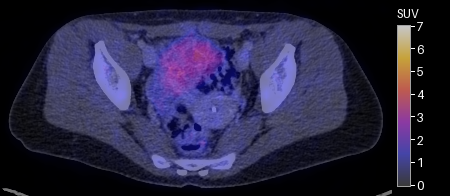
PET/CT with FDG, axial slice; PET fused with CT.
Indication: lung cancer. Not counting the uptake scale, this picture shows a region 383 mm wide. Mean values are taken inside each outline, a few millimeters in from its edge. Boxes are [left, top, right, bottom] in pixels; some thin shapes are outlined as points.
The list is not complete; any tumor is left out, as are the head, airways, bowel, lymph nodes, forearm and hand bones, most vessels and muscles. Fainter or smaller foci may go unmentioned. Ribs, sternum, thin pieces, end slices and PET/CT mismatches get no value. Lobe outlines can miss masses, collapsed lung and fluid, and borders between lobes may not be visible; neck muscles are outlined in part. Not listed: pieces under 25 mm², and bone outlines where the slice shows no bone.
Pelvic level.
| Structure | Location | Uptake |
|---|---|---|
| left external iliac artery | [243, 40, 251, 49] | - |
| right external iliac artery | [137, 39, 144, 47] | - |
| left external iliac vein | [237, 48, 248, 69] | - |
| right external iliac vein | [142, 45, 156, 66] | - |
| left gluteus maximus | outline 339,94 344,100 344,113 338,123 289,141 248,166 236,166 237,159 269,130 308,119 | SUVmean 0.5 |
| right gluteus maximus | outline 51,102 118,125 141,145 153,167 145,169 96,136 52,120 48,112 | SUVmean 0.5 |
| left gluteus medius | [279, 36, 341, 120] | SUVmean 0.6 |
| right gluteus medius | [48, 40, 91, 109] | SUVmean 0.6 |
| left gluteus minimus | [289, 40, 312, 101] | SUVmean 0.7 |
| right gluteus minimus | outline 75,37 84,40 91,75 107,101 91,92 75,73 71,56 | SUVmean 0.7 |
| left iliopsoas | [249, 22, 299, 70] | SUVmean 0.7 |
| right iliopsoas | [86, 22, 139, 73] | SUVmean 0.7 |
| left ilium | [260, 44, 295, 112] | SUVmean 1.2 |
| right ilium | [94, 42, 130, 109] | SUVmean 1.2 |
| sacrum | [174, 153, 235, 175] and [152, 154, 170, 167] | SUVmean 1.1 |